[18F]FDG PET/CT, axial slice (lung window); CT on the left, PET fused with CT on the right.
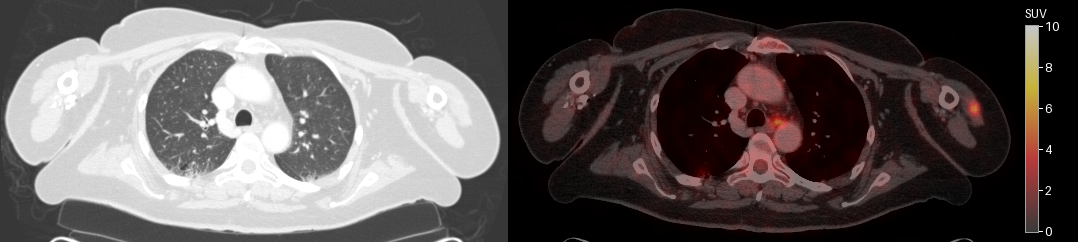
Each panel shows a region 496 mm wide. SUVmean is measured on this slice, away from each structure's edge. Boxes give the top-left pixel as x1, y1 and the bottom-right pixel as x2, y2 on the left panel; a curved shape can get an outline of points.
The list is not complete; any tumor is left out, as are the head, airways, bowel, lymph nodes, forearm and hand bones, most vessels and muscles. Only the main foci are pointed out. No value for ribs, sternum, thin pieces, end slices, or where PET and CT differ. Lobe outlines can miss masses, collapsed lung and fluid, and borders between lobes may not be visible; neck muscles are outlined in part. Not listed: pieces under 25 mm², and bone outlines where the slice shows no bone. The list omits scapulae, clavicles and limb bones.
Chest.
Structures:
- Left lower lobe: x1=274 y1=156 x2=303 y2=180
- Left upper lobe: x1=264 y1=53 x2=354 y2=180; SUVmean 0.5
- Right upper lobe: x1=146 y1=49 x2=236 y2=175; SUVmean 0.5
- Aorta: x1=226 y1=64 x2=271 y2=102 and x1=261 y1=123 x2=288 y2=152; SUVmean 1.6
- Left deep back muscles: x1=252 y1=181 x2=285 y2=200; SUVmean 0.6
- Right deep back muscles: x1=206 y1=181 x2=243 y2=199; SUVmean 0.8
- Sternum: x1=236 y1=37 x2=279 y2=54
- Vertebrae (parts of two levels): x1=243 y1=133 x2=260 y2=146 and outline 237,144 256,153 260,168 277,178 280,185 275,186 263,179 253,182 228,179 218,185 215,178 237,166 and x1=244 y1=192 x2=248 y2=200
- Right ribs: x1=138 y1=95 x2=146 y2=111 and x1=138 y1=132 x2=148 y2=157 and x1=221 y1=153 x2=235 y2=168 and x1=164 y1=175 x2=188 y2=185
- Left ribs: x1=314 y1=52 x2=339 y2=79 and x1=355 y1=126 x2=362 y2=143 and outline 264,155 274,167 292,180 310,183 319,188 306,191 292,185 291,182 290,185 284,183 263,166 261,160 and x1=338 y1=163 x2=351 y2=177
A focus of increased uptake lies at the level of the chest, 21 cm left of the midline, at x1=457 y1=103 x2=466 y2=115; peak SUV 5.5 in this picture. There is a focus of increased uptake in the chest, near the midline, next to the aorta (peak SUV 5.1 in this picture), at x1=257 y1=115 x2=271 y2=127.